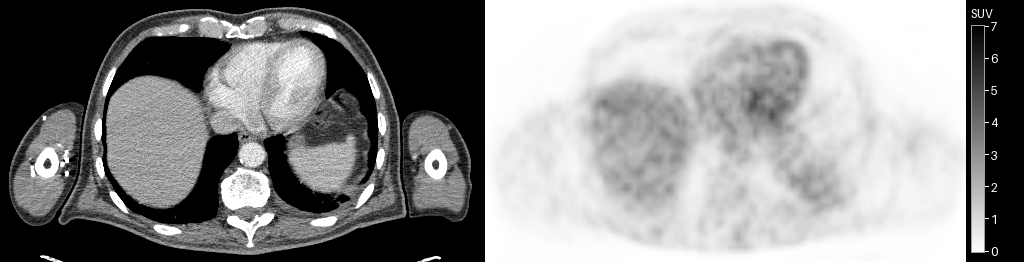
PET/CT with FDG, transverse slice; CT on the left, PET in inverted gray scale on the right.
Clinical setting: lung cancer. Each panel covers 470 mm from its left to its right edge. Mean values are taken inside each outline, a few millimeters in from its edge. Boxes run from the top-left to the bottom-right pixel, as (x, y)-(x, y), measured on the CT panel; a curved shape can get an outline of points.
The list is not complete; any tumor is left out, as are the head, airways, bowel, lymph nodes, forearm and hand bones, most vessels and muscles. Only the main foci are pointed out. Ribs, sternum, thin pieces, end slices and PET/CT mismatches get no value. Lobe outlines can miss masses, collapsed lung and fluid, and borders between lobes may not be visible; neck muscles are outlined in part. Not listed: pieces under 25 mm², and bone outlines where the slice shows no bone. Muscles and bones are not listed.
Lower chest and upper abdomen.
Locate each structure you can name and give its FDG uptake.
Outlined structures:
- Liver: (106, 77)-(205, 205); SUVmean 2.5
- Left lower lobe: outline (279, 137) (287, 140) (285, 160) (296, 179) (316, 195) (327, 195) (327, 204) (337, 204) (333, 210) (316, 213) (312, 206) (309, 210) (289, 205) (277, 193) (269, 173) (265, 141) and outline (345, 87) (372, 92) (375, 104) (378, 129) (375, 162) (363, 182) (368, 173) (371, 148) (368, 120) (362, 113) (359, 100) and (328, 60)-(345, 79); SUVmean 0.7, well below the liver
- Right lower lobe: outline (231, 134) (236, 135) (238, 146) (216, 183) (218, 203) (215, 214) (199, 222) (159, 222) (131, 210) (105, 173) (105, 160) (108, 173) (129, 198) (152, 209) (173, 208) (196, 187) (208, 141) and (102, 127)-(104, 142); SUVmean 0.7, well below the liver
- Right middle lobe: (108, 37)-(227, 96); SUVmean 0.4, well below the liver
- Left upper lobe: outline (306, 34) (322, 35) (323, 37) (330, 38) (331, 40) (336, 41) (337, 43) (341, 44) (344, 47) (345, 50) (352, 55) (352, 57) (356, 61) (356, 63) (361, 67) (361, 70) (364, 72) (365, 77) (367, 78) (367, 82) (369, 83) (370, 90) (362, 90) (361, 88) (353, 88) (352, 86) (339, 86) (335, 90) (330, 91) (328, 93) (328, 91) (326, 90) (328, 88) (328, 74) (332, 75) (333, 77) (334, 74) (338, 75) (338, 76) (335, 77) (338, 78) (339, 80) (346, 73) (346, 63) (344, 60) (339, 60) (338, 59) (330, 59) (328, 60) (326, 59) (325, 52) (314, 42) (313, 37) (310, 34); SUVmean 0.4, well below the liver
- Spleen: (291, 135)-(355, 191); SUVmean 1.8, below the liver
- Stomach: (293, 138)-(299, 151)
- Myocardium: outline (296, 38) (312, 41) (321, 49) (325, 58) (325, 79) (318, 102) (310, 114) (290, 128) (274, 130) (257, 119) (254, 100) (268, 61) (286, 41); SUVmean 2.9, above the liver
- Right atrium: (205, 71)-(248, 123); SUVmean 2.4, similar to the liver
- Left ventricle: (269, 46)-(318, 116); SUVmean 2.8, similar to the liver
- Right ventricle: (216, 40)-(285, 110); SUVmean 2.0, below the liver
- Aorta: (239, 143)-(265, 166); SUVmean 1.9, below the liver
- Inferior vena cava: (211, 114)-(238, 134)